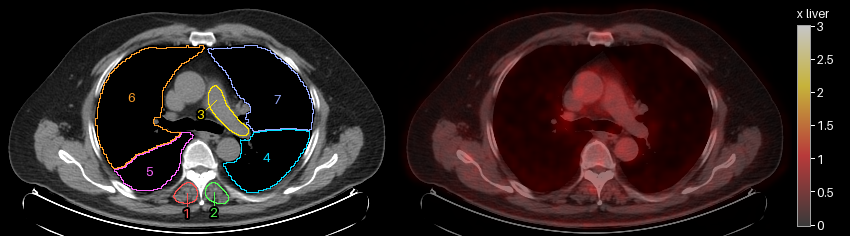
[18F]FDG PET/CT, axial slice; CT on the left, PET fused with CT on the right.
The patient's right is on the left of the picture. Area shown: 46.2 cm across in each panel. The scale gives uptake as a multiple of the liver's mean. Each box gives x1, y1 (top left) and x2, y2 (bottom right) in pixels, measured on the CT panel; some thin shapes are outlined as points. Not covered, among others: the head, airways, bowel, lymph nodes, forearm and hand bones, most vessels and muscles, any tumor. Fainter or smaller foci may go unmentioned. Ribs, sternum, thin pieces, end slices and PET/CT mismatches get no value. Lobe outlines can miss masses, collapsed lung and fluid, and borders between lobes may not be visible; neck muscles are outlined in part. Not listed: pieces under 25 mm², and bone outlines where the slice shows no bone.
The slice passes through the chest.
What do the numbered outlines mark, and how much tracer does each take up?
1: right deep back muscles, mean uptake 0.4 times the liver's
2: left deep back muscles, mean uptake 0.5 times the liver's
3: pulmonary artery, mean uptake 0.7 times the liver's
4: left lower lobe, mean uptake 0.3 times the liver's
5: right lower lobe, mean uptake 0.4 times the liver's
6: right upper lobe, mean uptake 0.2 times the liver's
7: left upper lobe, mean uptake 0.2 times the liver's
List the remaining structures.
Aorta: x1=175 y1=71 x2=204 y2=101 and x1=217 y1=137 x2=240 y2=161; mean uptake 0.8 times the liver's
Left scapula: outline 335,154 335,162 328,167 320,168 311,181 289,193 284,193 284,191 289,188 305,184 313,176 315,169 327,162
Right scapula: outline 61,150 69,154 80,165 84,174 90,180 101,185 112,186 115,190 104,189 88,180 75,163 66,162 60,157 59,152
Sternum: x1=190 y1=31 x2=214 y2=45
Vertebrae (parts of two levels): x1=184 y1=141 x2=214 y2=167 and x1=188 y1=171 x2=198 y2=176 and x1=200 y1=171 x2=211 y2=177 and outline 188,174 198,178 210,174 214,175 213,178 205,183 201,191 201,198 196,184 187,178
Right ribs: x1=96 y1=56 x2=121 y2=93 and x1=89 y1=125 x2=99 y2=156 and x1=179 y1=164 x2=186 y2=181 and outline 114,181 141,195 148,195 148,197 146,199 137,199 125,195 115,186
Left ribs: x1=273 y1=50 x2=299 y2=71 and x1=310 y1=89 x2=318 y2=109 and x1=303 y1=131 x2=317 y2=164 and x1=214 y1=164 x2=219 y2=177 and x1=227 y1=185 x2=270 y2=201